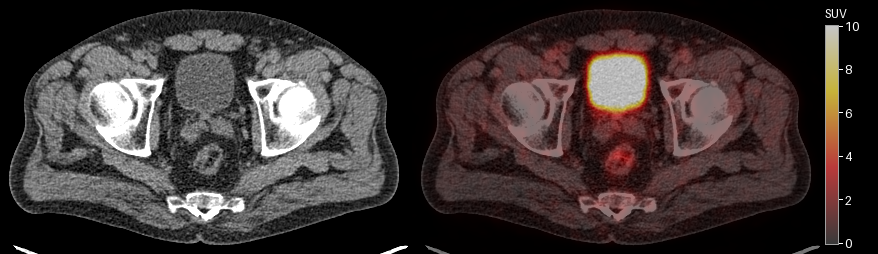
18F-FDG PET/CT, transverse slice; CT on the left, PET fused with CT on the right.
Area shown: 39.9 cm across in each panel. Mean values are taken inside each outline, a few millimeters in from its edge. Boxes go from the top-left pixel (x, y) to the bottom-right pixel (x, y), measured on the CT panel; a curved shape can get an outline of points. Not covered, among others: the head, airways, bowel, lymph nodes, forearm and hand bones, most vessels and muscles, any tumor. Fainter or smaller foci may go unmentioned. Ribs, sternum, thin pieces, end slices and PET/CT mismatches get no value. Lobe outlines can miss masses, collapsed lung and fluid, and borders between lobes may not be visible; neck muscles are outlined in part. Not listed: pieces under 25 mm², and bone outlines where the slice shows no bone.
Pelvic level.
The urinary bladder is at (175, 53) to (234, 112), peak above SUV 10, the top of the scale. Left external iliac or femoral artery at (269, 51) to (280, 61). Right external iliac or femoral artery: (133, 50) to (145, 60). The left external iliac or femoral vein is at (256, 57) to (266, 70). Right external iliac or femoral vein: (146, 56) to (157, 67). Left gluteus maximus (246, 168) to (380, 222): SUVmean 0.5. The right gluteus maximus is at (27, 166) to (166, 225), SUVmean 0.5. Left gluteus medius, (310, 94) to (372, 170), SUVmean 0.7. Right gluteus medius (36, 99) to (74, 161): SUVmean 0.8. Left gluteus minimus outline (340, 83) (345, 83) (348, 95) (339, 124) (328, 138) (307, 148) (315, 132) (332, 113) (336, 85): SUVmean 0.7. Right gluteus minimus (66, 111) to (103, 147): SUVmean 0.9. Left iliopsoas (267, 51) to (328, 78): SUVmean 0.8. Right iliopsoas, (86, 46) to (135, 75), SUVmean 0.8. Left ilium and acetabulum (247, 79) to (319, 156): SUVmean 0.8. Right ilium and acetabulum, (99, 79) to (163, 156), SUVmean 0.8. Sacrum, (167, 193) to (243, 219), SUVmean 1.2. The left femur is at (279, 88) to (317, 123), SUVmean 0.6. The right femur is at (89, 81) to (132, 126), SUVmean 0.6.